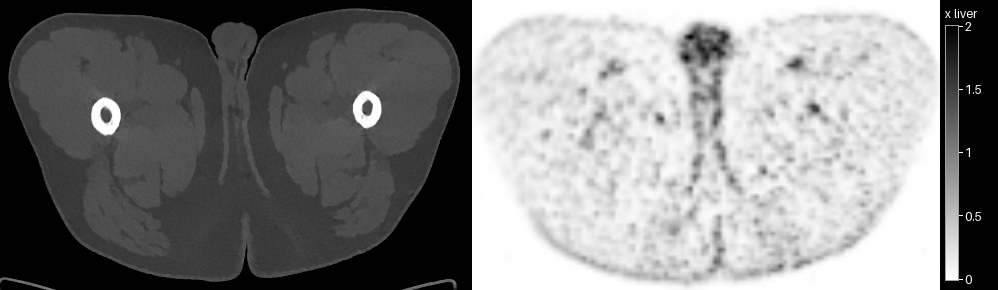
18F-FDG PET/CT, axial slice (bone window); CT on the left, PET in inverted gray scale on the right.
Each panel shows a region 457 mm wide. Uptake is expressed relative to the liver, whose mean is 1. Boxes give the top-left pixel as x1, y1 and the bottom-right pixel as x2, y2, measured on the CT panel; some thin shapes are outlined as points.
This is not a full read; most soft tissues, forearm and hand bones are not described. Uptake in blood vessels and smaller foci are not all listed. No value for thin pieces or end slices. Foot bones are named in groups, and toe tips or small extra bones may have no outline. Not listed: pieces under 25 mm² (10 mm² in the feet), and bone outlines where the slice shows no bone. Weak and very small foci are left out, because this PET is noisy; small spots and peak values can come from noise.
Thigh level.
The left gluteus maximus is at x1=350 y1=173 x2=387 y2=226, mean uptake 0.1 times the liver's. Right gluteus maximus x1=90 y1=177 x2=158 y2=245: mean uptake 0.2 times the liver's. The left femur is at x1=352 y1=88 x2=382 y2=128, mean uptake 0.3 times the liver's. The right femur is at x1=89 y1=94 x2=121 y2=136, mean uptake 0.3 times the liver's.
Focal uptake between the thighs, at x1=207 y1=24 x2=259 y2=67: peak over 2 x liver, where the scale ends. A focus of increased uptake lies in the left thigh, next to the left femur, at x1=335 y1=103 x2=348 y2=113; peak uptake 1.6 times the liver's mean. Focal uptake in the left thigh, at x1=315 y1=58 x2=331 y2=69: peak uptake 1.5 times the liver's mean. Increased uptake between the thighs covers x1=220 y1=67 x2=249 y2=127 (peak uptake 1.4 times the liver's mean). Blood vessels and other physiologic uptake can look like this, as can disease.